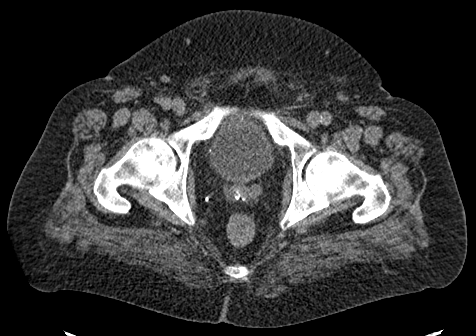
Axial CT, soft-tissue window.
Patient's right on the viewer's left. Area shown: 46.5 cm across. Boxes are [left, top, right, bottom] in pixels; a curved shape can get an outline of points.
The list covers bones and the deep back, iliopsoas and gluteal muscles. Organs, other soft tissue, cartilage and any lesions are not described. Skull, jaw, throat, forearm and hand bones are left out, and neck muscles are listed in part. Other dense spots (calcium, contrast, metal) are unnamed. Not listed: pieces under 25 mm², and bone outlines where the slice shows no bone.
Pelvic level.
Structures:
- Left hip bone around the acetabulum: outline 255,110 273,113 314,148 302,165 300,175 307,178 314,191 328,201 327,206 285,229 280,222 291,203 294,187 291,152 272,138 260,118 251,115
- Right hip bone around the acetabulum: outline 215,107 234,109 220,121 210,137 191,147 185,194 193,223 188,224 149,190 165,181 174,168 177,170 180,166 180,156 169,144 169,136 196,124
- Coccyx or lowest sacrum: [226, 267, 248, 278]
- Left femur: [306, 150, 390, 222]
- Right femur: [93, 137, 175, 212]
- Left gluteus maximus: [263, 213, 421, 291]
- Right gluteus maximus: [55, 204, 205, 286]
- Right gluteus medius: [78, 168, 93, 192]
- Left iliopsoas: [332, 127, 367, 163]
- Right iliopsoas: [131, 110, 156, 129]